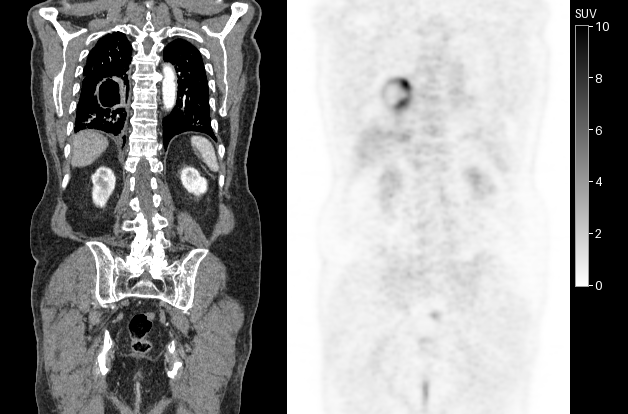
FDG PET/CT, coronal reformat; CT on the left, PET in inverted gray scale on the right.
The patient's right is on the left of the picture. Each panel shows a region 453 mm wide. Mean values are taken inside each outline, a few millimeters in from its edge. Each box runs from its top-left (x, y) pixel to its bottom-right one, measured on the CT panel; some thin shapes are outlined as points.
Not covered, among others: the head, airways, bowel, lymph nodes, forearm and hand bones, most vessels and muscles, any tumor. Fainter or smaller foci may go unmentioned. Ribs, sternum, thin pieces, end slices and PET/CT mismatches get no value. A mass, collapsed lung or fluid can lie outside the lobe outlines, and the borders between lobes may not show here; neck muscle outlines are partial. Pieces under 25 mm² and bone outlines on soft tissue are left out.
The plane lies in the back part of the trunk.
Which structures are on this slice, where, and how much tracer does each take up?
On this slice:
- Left kidney: (179, 166) to (207, 196); SUVmean 2.3
- Right kidney: (91, 166) to (115, 206); SUVmean 2.1
- Liver: (70, 130) to (108, 167); SUVmean 2.0
- Left lower lobe: (163, 37) to (216, 148); SUVmean 0.8
- Right lower lobe: outline (128, 57) (130, 57) (129, 63) (124, 74) (116, 75) (115, 73) (109, 75) (108, 73) (102, 76) (96, 81) (91, 92) (92, 98) (96, 102) (94, 105) (102, 113) (101, 118) (104, 119) (105, 126) (96, 128) (87, 123) (74, 131) (83, 74) (106, 70) (126, 61) and (115, 113) to (125, 127); SUVmean 0.8
- Right upper lobe: (83, 31) to (131, 73); SUVmean 0.8
- Spleen: (189, 136) to (219, 171); SUVmean 1.4
- Aorta: (161, 63) to (176, 110); SUVmean 1.9
- Left deep back muscles: (152, 5) to (170, 28); SUVmean 0.8
- Right deep back muscles: (126, 5) to (144, 26); SUVmean 0.9
- Left gluteus maximus: (181, 302) to (239, 413); SUVmean 0.8
- Right gluteus maximus: (42, 299) to (86, 413); SUVmean 0.7
- Left gluteus medius: (194, 256) to (225, 317); SUVmean 0.7
- Right gluteus medius: (48, 246) to (92, 311); SUVmean 0.7
- Left psoas: (163, 186) to (173, 217)
- Right psoas: (119, 179) to (127, 216)
- Left ilium: (175, 249) to (207, 311); SUVmean 1.4
- Left ischium: (167, 359) to (180, 378)
- Left hip bone: (168, 340) to (174, 356)
- Right ilium: (84, 241) to (113, 305); SUVmean 1.3
- Right hip bone: (98, 329) to (111, 374)
- Sacrum: (128, 263) to (180, 305) and (112, 257) to (141, 300); SUVmean 1.4
- Left scapula: outline (233, 2) (242, 2) (246, 4) (247, 5) (247, 7) (245, 11) (236, 19) (233, 25) (228, 31) (226, 35) (223, 37) (223, 40) (222, 41) (223, 42) (223, 47) (225, 51) (225, 80) (226, 81) (226, 96) (225, 97) (225, 114) (224, 115) (221, 115) (221, 114) (219, 112) (219, 109) (221, 107) (222, 105) (222, 103) (224, 101) (224, 97) (226, 93) (226, 86) (224, 83) (224, 52) (222, 49) (222, 46) (219, 41) (219, 39) (218, 37) (217, 36) (213, 36) (212, 35) (209, 35) (208, 34) (207, 35) (207, 33) (204, 30) (204, 29) (201, 27) (203, 26) (205, 26) (207, 28) (210, 29) (210, 31) (211, 32) (219, 32) (221, 31) (224, 27) (224, 26) (226, 25) (226, 22) (228, 20) (228, 19) (230, 17) (230, 15) (232, 13) (232, 9) (231, 8) (231, 6); SUVmean 0.8
- Right scapula: outline (48, 6) (56, 9) (55, 19) (67, 32) (77, 32) (82, 28) (84, 31) (68, 40) (64, 49) (64, 68) (60, 89) (60, 115) (57, 113) (54, 102) (53, 86) (54, 78) (63, 65) (64, 47) (53, 22) (43, 17) (39, 12) (40, 8); SUVmean 0.9
- Vertebrae (parts of 16 levels): (147, 12) to (149, 19) and (142, 21) to (153, 30) and (128, 25) to (146, 38) and (150, 27) to (169, 40) and (135, 39) to (157, 60) and (132, 61) to (155, 75) and (132, 76) to (159, 90) and (132, 91) to (155, 105) and (130, 106) to (155, 120) and (130, 121) to (155, 137) and (128, 138) to (157, 155) and (127, 158) to (139, 172) and (145, 158) to (157, 171) and (130, 177) to (133, 189) and (151, 177) to (155, 188) and (153, 194) to (160, 206) and (130, 198) to (137, 209) and (153, 213) to (166, 228) and (123, 215) to (146, 238) and (131, 229) to (148, 257) and (152, 231) to (169, 259) and (128, 245) to (166, 268); SUVmean 1.8
- Right ribs: (116, 24) to (127, 32) and (85, 32) to (101, 43) and (132, 41) to (137, 49) and (79, 50) to (86, 60) and (75, 66) to (82, 76) and (73, 84) to (78, 95) and (69, 102) to (74, 113) and (67, 122) to (71, 135) and (65, 145) to (68, 156) and (62, 175) to (66, 187)
- Left ribs: (169, 27) to (202, 41) and (158, 43) to (162, 50) and (200, 48) to (209, 58) and (206, 64) to (211, 75) and (208, 80) to (214, 91) and (210, 98) to (214, 110) and (211, 119) to (217, 131) and (219, 145) to (223, 156) and (157, 163) to (161, 171) and (220, 175) to (223, 186)
An area of increased uptake lies in the right lung field, in or next to the right lower lobe, covering (101, 77) to (125, 113); peak SUV 9.8 in this picture.